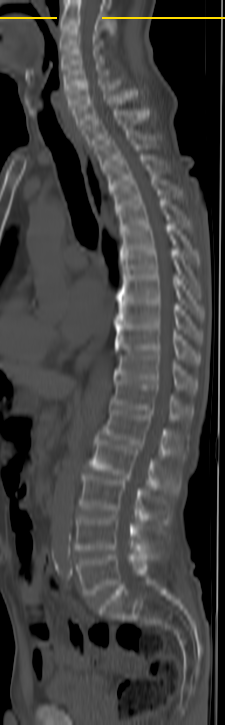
The yellow line on this side view shows where the following axial slice lies.
Level: C2.
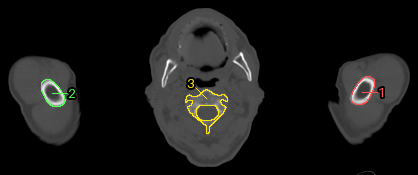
Transverse CT slice, bone window.
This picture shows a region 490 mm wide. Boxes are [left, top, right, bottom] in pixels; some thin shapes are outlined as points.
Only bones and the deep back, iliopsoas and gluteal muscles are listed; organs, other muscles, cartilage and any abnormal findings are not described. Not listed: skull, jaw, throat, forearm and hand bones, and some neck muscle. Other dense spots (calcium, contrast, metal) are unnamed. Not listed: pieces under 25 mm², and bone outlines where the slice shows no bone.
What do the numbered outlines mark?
1: left humerus
2: right humerus
3: C2 vertebra